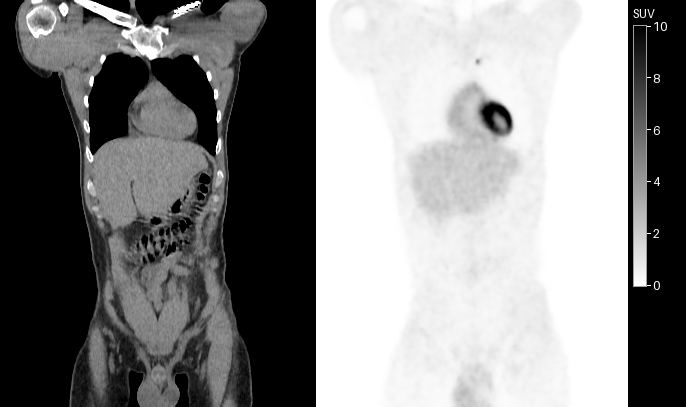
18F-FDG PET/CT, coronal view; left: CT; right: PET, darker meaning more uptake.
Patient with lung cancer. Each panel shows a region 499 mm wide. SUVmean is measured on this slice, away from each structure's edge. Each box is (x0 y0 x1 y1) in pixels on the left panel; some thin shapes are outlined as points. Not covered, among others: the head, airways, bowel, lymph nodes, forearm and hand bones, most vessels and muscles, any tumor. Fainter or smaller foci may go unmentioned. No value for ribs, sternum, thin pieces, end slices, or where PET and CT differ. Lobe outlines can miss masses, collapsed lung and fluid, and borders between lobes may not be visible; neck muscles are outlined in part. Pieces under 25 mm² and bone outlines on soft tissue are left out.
The plane lies in the front part of the trunk.
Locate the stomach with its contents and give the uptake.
Outline 193,179 194,188 189,201 184,203 184,206 176,215 171,215 161,225 148,222 147,218 149,216 152,216 155,212 162,211 171,204 176,196 182,195; mean SUV 0.9, below the liver.
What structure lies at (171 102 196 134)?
Heart muscle, peak above the display maximum of SUV 10.
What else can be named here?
Right scapula: (59 4 67 15) and (32 0 42 6); mean SUV 0.7
Left iliopsoas muscle: (209 314 213 341)
Right ventricle: (138 82 184 138); mean SUV 2.9, above the liver
Middle lobe of the right lung: (89 89 138 152); mean SUV 0.3, well below the liver
Upper lobe of the right lung: (90 54 147 97); mean SUV 0.3, well below the liver
Left clavicle: outline 196,2 196,4 192,8 183,11 182,13 174,17 174,11 176,9 179,9 180,7 185,7 186,5 195,4
Left ribs: (193 56 198 62) and (206 72 210 81) and (214 91 217 99) and (216 112 219 122) and (215 140 219 153)
Upper lobe of the left lung: (152 56 215 152); mean SUV 0.3, well below the liver
Right clavicle: outline 81,2 93,2 111,11 126,14 135,21 135,25 130,29 126,25 116,24 95,11 89,10; mean SUV 0.4
Liver: (94 137 206 225); mean SUV 2.0
Sternum: (130 26 163 59)
Right ribs: (100 56 105 64) and (90 77 93 87) and (85 96 87 106) and (83 121 89 132) and (86 147 92 162)
Right humerus: (26 5 55 38); mean SUV 0.3
Left ventricle: (179 111 193 131); mean SUV 5.4, well above the liver